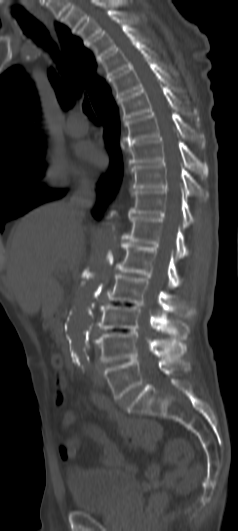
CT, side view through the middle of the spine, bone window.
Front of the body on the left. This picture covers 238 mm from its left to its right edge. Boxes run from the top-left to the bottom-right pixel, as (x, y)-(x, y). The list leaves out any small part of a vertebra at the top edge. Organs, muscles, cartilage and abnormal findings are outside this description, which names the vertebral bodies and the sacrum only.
Vertebral levels from the top down:
- T1: (48, 0)-(67, 15) (only partly shown)
- T2: (65, 8)-(84, 28)
- T3: (80, 20)-(98, 39)
- T4: (91, 35)-(114, 55)
- T5: (103, 51)-(127, 73)
- T6: (113, 70)-(139, 95)
- T7: (121, 93)-(150, 117)
- T8: (127, 116)-(159, 140)
- T9: (130, 140)-(164, 162)
- T10: (135, 166)-(167, 187)
- T11: (135, 191)-(167, 213)
- T12: (131, 219)-(162, 243)
- L1: (121, 244)-(156, 274)
- L2: (109, 275)-(147, 302)
- L3: (101, 306)-(139, 328)
- L4: (98, 332)-(137, 361)
- L5: (105, 361)-(141, 397)
- Sacrum and coccyx: (128, 379)-(220, 513)